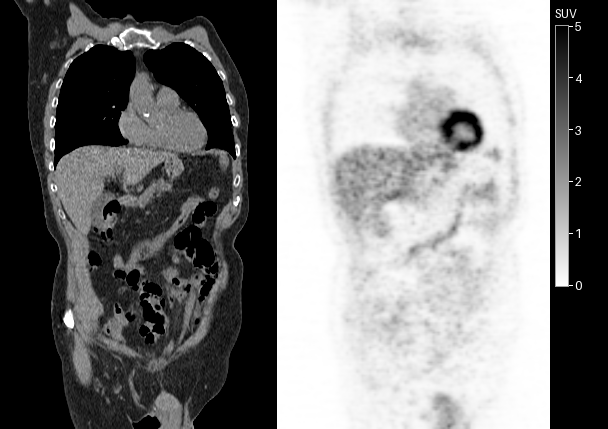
FDG PET/CT, coronal slice; CT on the left, PET in inverted gray scale on the right.
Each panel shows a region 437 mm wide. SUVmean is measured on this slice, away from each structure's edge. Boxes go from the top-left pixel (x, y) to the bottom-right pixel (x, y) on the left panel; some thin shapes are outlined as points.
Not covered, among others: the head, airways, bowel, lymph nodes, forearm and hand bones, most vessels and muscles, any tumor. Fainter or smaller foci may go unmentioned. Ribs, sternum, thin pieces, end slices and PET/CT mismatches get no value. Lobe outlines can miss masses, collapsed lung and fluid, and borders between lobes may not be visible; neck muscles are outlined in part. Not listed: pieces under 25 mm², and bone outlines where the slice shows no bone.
The plane lies in the middle of the trunk.
Anatomy and uptake:
Gallbladder: (90, 193) to (114, 224); SUVmean about 1.7
Liver: (54, 144) to (174, 235); SUVmean about 1.9
Left lower lobe: (206, 126) to (235, 156); SUVmean about 0.2
Right lower lobe: outline (74, 129) (97, 133) (119, 143) (117, 145) (112, 145) (111, 143) (82, 143) (61, 154) (54, 166) (56, 133) (73, 131); SUVmean about 0.2
Right middle lobe: (54, 94) to (126, 143); SUVmean about 0.2
Left upper lobe: (144, 43) to (230, 132); SUVmean about 0.2
Right upper lobe: (59, 45) to (133, 100); SUVmean about 0.2
Pancreas: (135, 178) to (171, 207); SUVmean about 1.2
Stomach: (164, 155) to (183, 177); SUVmean about 1.8
Myocardium: (159, 109) to (207, 151); SUVmean about 4.0
Right atrium: (117, 103) to (149, 143); SUVmean about 1.3
Left ventricle: (171, 116) to (201, 145); SUVmean about 3.1
Right ventricle: (143, 126) to (163, 147); SUVmean about 1.2
Aorta: (129, 73) to (158, 119); SUVmean about 1.2
Portal and splenic vein: (115, 167) to (121, 173)
Junction of the right ventricular outflow tract and the main pulmonary artery: (156, 86) to (179, 115); SUVmean about 1.2
Right ilium: (63, 309) to (73, 327)
Sternum: (120, 28) to (156, 48)
Right ribs: (86, 43) to (92, 50) and (65, 60) to (71, 66) and (56, 79) to (61, 87) and (51, 97) to (57, 106) and (49, 116) to (55, 126) and (51, 139) to (53, 149) and (49, 161) to (52, 169) and (51, 184) to (55, 190) and (58, 210) to (64, 216)
Left ribs: (185, 41) to (193, 46) and (203, 52) to (210, 61) and (218, 71) to (224, 80) and (227, 94) to (231, 104) and (231, 116) to (237, 126) and (235, 144) to (238, 154) and (234, 174) to (238, 184)